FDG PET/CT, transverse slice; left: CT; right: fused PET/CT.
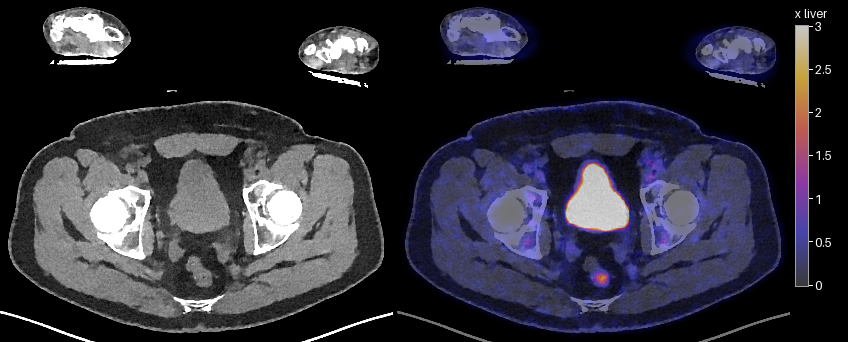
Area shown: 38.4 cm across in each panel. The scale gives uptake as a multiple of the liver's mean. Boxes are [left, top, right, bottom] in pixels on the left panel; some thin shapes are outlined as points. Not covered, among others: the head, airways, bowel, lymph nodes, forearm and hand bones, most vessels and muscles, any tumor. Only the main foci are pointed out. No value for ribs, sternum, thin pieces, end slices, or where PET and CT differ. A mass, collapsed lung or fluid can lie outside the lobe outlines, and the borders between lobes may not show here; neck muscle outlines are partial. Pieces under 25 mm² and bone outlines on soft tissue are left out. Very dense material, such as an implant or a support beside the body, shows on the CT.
The slice passes through the pelvis.
[{"structure": "bladder", "location": "[169, 159, 229, 232]", "uptake": "peak above the display maximum of 3 x liver"}, {"structure": "left external iliac or femoral artery", "location": "[256, 159, 265, 168]"}, {"structure": "right external iliac or femoral artery", "location": "[125, 163, 135, 173]"}, {"structure": "left external iliac or femoral vein", "location": "[245, 168, 255, 179]"}, {"structure": "right external iliac or femoral vein", "location": "[136, 169, 147, 182]"}, {"structure": "left gluteus maximus", "location": "outline 350,239 353,242 352,261 339,275 256,309 228,312 220,307 226,297 260,277 322,259", "uptake": "about 0.2 x liver"}, {"structure": "right gluteus maximus", "location": "outline 43,243 69,259 99,266 161,294 172,302 173,312 170,315 146,312 60,281 40,261", "uptake": "about 0.2 x liver"}, {"structure": "left gluteus medius", "location": "[294, 176, 350, 258]", "uptake": "about 0.2 x liver"}, {"structure": "right gluteus medius", "location": "[34, 180, 79, 255]", "uptake": "about 0.3 x liver"}, {"structure": "left gluteus minimus", "location": "outline 319,174 324,177 321,215 306,236 292,250 285,252 310,212 314,179", "uptake": "about 0.3 x liver"}, {"structure": "right gluteus minimus", "location": "outline 69,206 73,206 78,211 85,225 102,245 86,239 69,221 65,213", "uptake": "about 0.3 x liver"}, {"structure": "left iliopsoas muscle", "location": "[263, 152, 304, 181]", "uptake": "about 0.2 x liver"}, {"structure": "right iliopsoas muscle", "location": "[89, 159, 130, 185]", "uptake": "about 0.2 x liver"}, {"structure": "left iliac bone and acetabulum", "location": "[241, 179, 297, 255]", "uptake": "about 0.4 x liver"}, {"structure": "right iliac bone and acetabulum", "location": "[98, 185, 150, 260]", "uptake": "about 0.4 x liver"}, {"structure": "sacrum", "location": "[177, 299, 216, 312]"}, {"structure": "left femur", "location": "[267, 187, 303, 224]", "uptake": "about 0.1 x liver"}, {"structure": "right femur", "location": "[88, 195, 128, 234]", "uptake": "about 0.1 x liver"}]